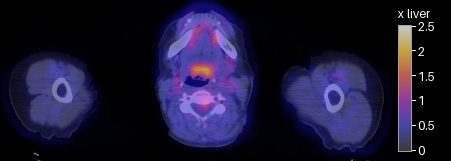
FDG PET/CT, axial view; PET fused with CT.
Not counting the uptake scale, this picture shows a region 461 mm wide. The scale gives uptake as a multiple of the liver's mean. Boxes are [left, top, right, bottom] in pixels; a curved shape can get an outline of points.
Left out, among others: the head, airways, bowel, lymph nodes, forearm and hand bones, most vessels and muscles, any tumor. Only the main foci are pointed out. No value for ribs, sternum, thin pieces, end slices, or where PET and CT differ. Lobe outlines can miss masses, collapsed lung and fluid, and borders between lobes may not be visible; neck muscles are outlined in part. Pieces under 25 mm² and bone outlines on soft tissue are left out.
Level of the middle cervical spine.
[{"structure": "left humerus", "location": "[325, 84, 343, 111]", "uptake": "about 0.4 x liver"}, {"structure": "right humerus", "location": "[52, 77, 71, 102]", "uptake": "about 0.3 x liver"}, {"structure": "cervical vertebrae (parts of two levels)", "location": "[180, 90, 224, 113] and [211, 105, 224, 113]"}]
Focal uptake at the level of the middle of the neck, near the midline, in front of the spine, at [192, 65, 211, 75]: up to 1.9 x liver.